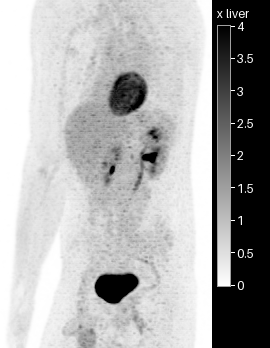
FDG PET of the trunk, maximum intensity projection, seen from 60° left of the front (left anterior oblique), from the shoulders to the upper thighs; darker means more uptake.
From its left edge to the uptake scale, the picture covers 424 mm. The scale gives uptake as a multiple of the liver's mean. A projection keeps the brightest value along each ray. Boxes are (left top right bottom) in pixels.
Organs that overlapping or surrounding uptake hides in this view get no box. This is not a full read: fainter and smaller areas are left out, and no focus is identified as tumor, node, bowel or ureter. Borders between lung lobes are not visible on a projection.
The heart is at (89 57 148 120), peak above the display maximum of 4 x liver. Liver, (61 98 133 184), around 1.3 on the scale as projected. Left kidney (135 118 172 180): peak above the display maximum of 4 x liver. Right kidney, (93 136 126 189), peak above the display maximum of 4 x liver. Bladder, (92 272 140 305), peak above the display maximum of 4 x liver.